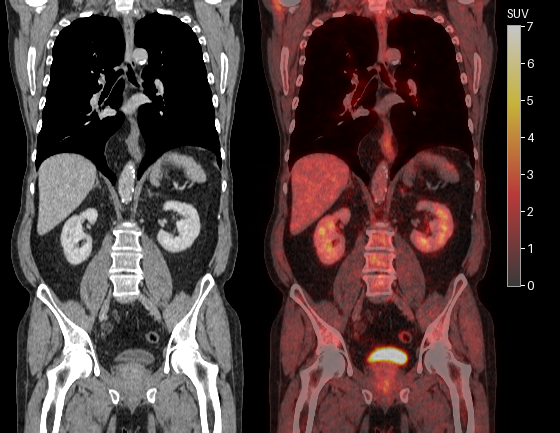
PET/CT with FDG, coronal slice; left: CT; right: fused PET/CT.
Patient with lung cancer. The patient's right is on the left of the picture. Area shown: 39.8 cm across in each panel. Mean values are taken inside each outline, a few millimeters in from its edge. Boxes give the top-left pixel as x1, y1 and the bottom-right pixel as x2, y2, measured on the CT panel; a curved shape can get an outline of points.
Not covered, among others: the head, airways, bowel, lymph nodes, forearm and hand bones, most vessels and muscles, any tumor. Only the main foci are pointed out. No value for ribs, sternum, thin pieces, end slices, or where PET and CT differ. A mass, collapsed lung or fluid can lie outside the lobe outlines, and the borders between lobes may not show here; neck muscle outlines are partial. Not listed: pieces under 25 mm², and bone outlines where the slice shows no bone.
The plane lies in the middle of the trunk.
| Structure | Location | Uptake |
|---|---|---|
| left adrenal gland | x1=148 y1=189 x2=157 y2=196 | - |
| right adrenal gland | x1=93 y1=178 x2=100 y2=188 | - |
| urinary bladder | x1=116 y1=349 x2=153 y2=365 | peak above SUV 7, the top of the scale |
| left kidney | x1=157 y1=201 x2=199 y2=252 | SUVmean 2.5 |
| right kidney | x1=60 y1=208 x2=97 y2=263 | SUVmean 2.6 |
| liver | x1=37 y1=154 x2=95 y2=233 | SUVmean 2.2 |
| left lower lobe | x1=137 y1=71 x2=220 y2=177 | SUVmean 0.3 |
| right lower lobe | x1=36 y1=90 x2=123 y2=183 and x1=104 y1=81 x2=122 y2=110 | SUVmean 0.3 |
| right middle lobe | outline 71,94 86,95 76,96 75,98 66,98 65,100 60,100 59,102 45,104 46,99 56,99 57,97 70,96 | - |
| left upper lobe | x1=134 y1=13 x2=205 y2=78 | SUVmean 0.3 |
| right upper lobe | x1=46 y1=15 x2=124 y2=98 | SUVmean 0.3 |
| spleen | x1=150 y1=152 x2=205 y2=185 | SUVmean 1.1 |
| left atrium | x1=123 y1=103 x2=133 y2=111 | - |
| aorta | x1=118 y1=159 x2=133 y2=201 and x1=132 y1=49 x2=147 y2=61 | SUVmean 1.5 |
| left iliac vein | outline 139,294 144,294 152,300 152,303 158,309 160,315 159,320 155,318 153,311 140,301 | SUVmean 1.1 |
| right iliac vein | x1=99 y1=296 x2=109 y2=320 | - |
| portal and splenic vein | x1=178 y1=186 x2=185 y2=188 | - |
| pulmonary artery | x1=155 y1=81 x2=163 y2=89 | - |
| left gluteus medius | x1=206 y1=287 x2=227 y2=353 | SUVmean 1.2 |
| right gluteus medius | x1=27 y1=298 x2=49 y2=365 | SUVmean 1.1 |
| left gluteus minimus | x1=195 y1=306 x2=213 y2=357 | SUVmean 1.0 |
| right gluteus minimus | x1=46 y1=309 x2=62 y2=361 | SUVmean 1.0 |
| left iliopsoas | outline 144,234 157,247 166,266 169,281 166,301 171,302 179,292 191,291 193,287 199,289 194,303 174,325 168,325 165,321 162,307 153,299 151,292 146,288 142,260 145,252 142,245 142,236 | SUVmean 1.1 |
| right iliopsoas | outline 106,234 110,240 110,263 107,270 107,284 101,303 97,307 89,327 83,329 59,308 57,300 60,302 84,303 81,285 85,268 88,262 92,260 | SUVmean 1.0 |
| left ilium and acetabulum | outline 205,274 210,274 213,284 201,300 194,319 194,340 197,343 197,348 196,350 178,351 173,356 171,363 171,360 169,360 169,370 165,372 167,345 172,330 195,303 200,293 201,279 | SUVmean 1.4 |
| left inferior pubic (ischiopubic) ramus | x1=146 y1=388 x2=155 y2=402 | SUVmean 1.5 |
| right ilium and acetabulum | outline 40,283 44,283 47,287 58,308 86,332 98,367 97,376 82,355 77,355 76,353 67,355 65,353 65,339 59,319 52,312 52,309 37,295 | SUVmean 1.4 |
| right inferior pubic (ischiopubic) ramus | x1=109 y1=390 x2=117 y2=404 | - |
| left femur | x1=171 y1=347 x2=221 y2=432 | SUVmean 0.8 |
| right femur | x1=40 y1=351 x2=91 y2=432 | SUVmean 0.8 |
| left humerus | x1=204 y1=0 x2=221 y2=5 | - |
| right humerus | x1=24 y1=0 x2=47 y2=5 | SUVmean 0.3 |
| left scapula | x1=220 y1=52 x2=227 y2=93 | SUVmean 1.3 |
| right scapula | x1=27 y1=47 x2=34 y2=95 and x1=35 y1=6 x2=43 y2=12 | SUVmean 1.3 |
| vertebrae (parts of six levels) | x1=115 y1=0 x2=133 y2=10 and x1=121 y1=11 x2=128 y2=14 and x1=122 y1=221 x2=133 y2=226 and x1=112 y1=231 x2=140 y2=250 and x1=109 y1=253 x2=141 y2=273 and x1=110 y1=274 x2=141 y2=295 | SUVmean 2.4 |
| right ribs | x1=80 y1=11 x2=91 y2=16 and x1=59 y1=19 x2=69 y2=25 and x1=51 y1=30 x2=58 y2=35 and x1=47 y1=41 x2=53 y2=48 and x1=46 y1=56 x2=51 y2=65 and x1=43 y1=75 x2=49 y2=85 and x1=38 y1=97 x2=44 y2=108 and x1=36 y1=120 x2=42 y2=132 and x1=32 y1=148 x2=35 y2=160 and x1=31 y1=182 x2=33 y2=192 | - |
| left ribs | x1=157 y1=9 x2=171 y2=14 and x1=181 y1=17 x2=189 y2=21 and x1=192 y1=26 x2=199 y2=31 and x1=198 y1=37 x2=204 y2=44 and x1=202 y1=52 x2=208 y2=61 and x1=207 y1=73 x2=213 y2=83 and x1=212 y1=96 x2=216 y2=106 and x1=214 y1=120 x2=219 y2=132 and x1=220 y1=148 x2=224 y2=158 and x1=222 y1=180 x2=225 y2=190 | - |
On PET there is increased uptake at x1=189 y1=227 x2=192 y2=228, in or next to the left kidney (peak SUV 4.2 in this picture). Increased uptake in or close to the right kidney lies at x1=67 y1=229 x2=69 y2=233; peak SUV 4.3 in this picture.
There is a focus of increased uptake in the right arm or shoulder (peak SUV 3.5 in this picture), at x1=21 y1=0 x2=27 y2=8.